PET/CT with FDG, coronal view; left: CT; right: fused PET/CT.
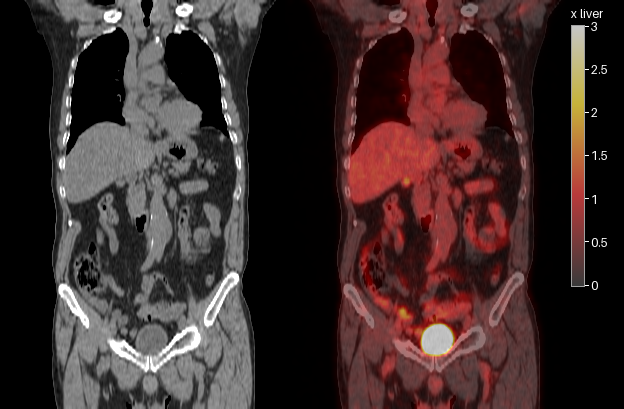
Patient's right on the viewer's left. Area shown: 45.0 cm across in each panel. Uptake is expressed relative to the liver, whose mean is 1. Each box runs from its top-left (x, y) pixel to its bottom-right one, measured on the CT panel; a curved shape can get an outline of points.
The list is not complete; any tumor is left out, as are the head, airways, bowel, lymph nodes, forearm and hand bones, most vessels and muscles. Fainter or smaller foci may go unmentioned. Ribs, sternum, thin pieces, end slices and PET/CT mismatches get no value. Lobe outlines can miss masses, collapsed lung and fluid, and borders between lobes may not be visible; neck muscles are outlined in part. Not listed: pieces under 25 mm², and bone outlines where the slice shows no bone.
The plane lies in the middle of the trunk.
Bladder, (135, 325) to (167, 355), peak above the display maximum of 3 x liver. Liver, (64, 122) to (155, 202) and (167, 137) to (176, 143), mean uptake on this slice 1.0 times the whole liver's mean. Lower lobe of the left lung: (201, 119) to (227, 133). The lower lobe of the right lung is at outline (103, 112) (120, 112) (123, 124) (119, 124) (118, 121) (94, 121) (93, 124) (88, 124) (77, 134) (74, 143) (69, 152) (67, 152) (70, 131) (78, 128) (88, 119) (92, 119) (93, 116) (102, 116). Middle lobe of the right lung (71, 87) to (123, 130): about 0.3 x liver. The upper lobe of the left lung is at (165, 31) to (225, 124), about 0.2 x liver. Upper lobe of the right lung (72, 28) to (127, 96): about 0.2 x liver. The pancreas is at (127, 184) to (145, 214) and (173, 162) to (189, 177), about 0.8 x liver. The stomach with its contents is at (158, 137) to (197, 161), about 0.8 x liver. Left lobe of the thyroid, (150, 3) to (159, 24), about 0.5 x liver. Right lobe of the thyroid at (131, 0) to (142, 21). Heart muscle at outline (173, 97) (186, 97) (192, 103) (196, 103) (202, 112) (200, 124) (190, 130) (189, 133) (168, 133) (167, 130) (162, 130) (160, 127) (159, 122) (162, 125) (166, 125) (167, 128) (186, 128) (187, 125) (191, 125) (194, 121) (194, 109) (190, 105) (186, 105) (185, 102) (172, 102). Left atrium at (157, 103) to (167, 118). The right atrium is at (123, 97) to (152, 127), about 0.8 x liver. The left ventricle is at (160, 103) to (194, 127), about 0.7 x liver. Aorta, (150, 184) to (172, 252) and (138, 44) to (163, 65) and (140, 84) to (150, 96), about 0.7 x liver. The left common iliac artery is at (156, 253) to (161, 261). Left external iliac artery at (180, 315) to (185, 321). Right common iliac artery: (141, 253) to (156, 271). Right femoral artery at (98, 362) to (102, 371). The right external iliac artery is at (110, 318) to (114, 327). Left external iliac or femoral vein at (179, 322) to (184, 330). Right external iliac or femoral vein: (110, 325) to (115, 336). The right femoral vein is at (105, 356) to (107, 361). IVC (130, 125) to (148, 146): about 0.8 x liver. Portal or splenic vein at (168, 169) to (173, 174). Pulmonary artery, (141, 66) to (164, 83), about 0.8 x liver. Left gluteus medius: (231, 306) to (240, 324). The left gluteus minimus is at (220, 293) to (234, 330), about 0.2 x liver. Right gluteus minimus: (64, 306) to (69, 317). Left iliopsoas muscle outline (216, 287) (215, 296) (202, 315) (202, 327) (206, 334) (206, 336) (203, 336) (196, 324) (187, 324) (189, 300) (192, 297) (195, 303) (200, 303) and (204, 340) to (219, 364): about 0.3 x liver. Right iliopsoas muscle (78, 303) to (108, 361): about 0.4 x liver. Left pelvic bone outline (191, 325) (197, 328) (197, 333) (199, 334) (197, 346) (194, 349) (187, 349) (186, 352) (176, 352) (175, 355) (171, 355) (163, 364) (160, 364) (156, 371) (151, 371) (150, 356) (156, 356) (157, 353) (165, 350) (177, 334) (181, 334) (185, 328) (190, 328): about 0.4 x liver. Left iliac bone outline (233, 272) (238, 275) (238, 280) (225, 293) (212, 324) (207, 327) (204, 321) (206, 309) (209, 308) (217, 296) (225, 278) (228, 275) (232, 275): about 0.3 x liver. Right pubis outline (112, 340) (115, 340) (116, 343) (124, 340) (130, 350) (135, 350) (141, 356) (147, 356) (147, 371) (144, 371) (143, 367) (140, 367) (135, 361) (131, 361) (130, 358) (124, 358) (123, 355) (115, 352) (110, 346): about 0.5 x liver. The right iliac bone is at outline (60, 284) (66, 284) (73, 293) (80, 311) (88, 318) (88, 327) (85, 327) (83, 322) (80, 321) (78, 314) (74, 314) (71, 311) (66, 300) (62, 299) (59, 292), about 0.3 x liver. Left clavicle at (176, 3) to (191, 18). Right clavicle at (104, 12) to (120, 24). The right ribs are at (105, 28) to (113, 33) and (84, 41) to (90, 49) and (72, 59) to (77, 68) and (70, 78) to (73, 86) and (67, 97) to (70, 105) and (66, 116) to (70, 124) and (63, 134) to (69, 143) and (59, 156) to (64, 168) and (60, 187) to (64, 196). Left ribs at (175, 25) to (186, 33) and (201, 37) to (206, 43) and (214, 53) to (219, 65) and (220, 78) to (224, 86) and (221, 100) to (226, 108) and (225, 116) to (230, 124) and (230, 131) to (236, 143) and (236, 156) to (240, 168) and (237, 187) to (240, 193).